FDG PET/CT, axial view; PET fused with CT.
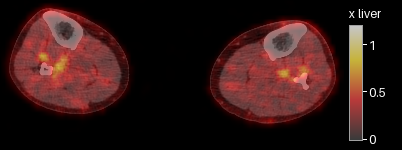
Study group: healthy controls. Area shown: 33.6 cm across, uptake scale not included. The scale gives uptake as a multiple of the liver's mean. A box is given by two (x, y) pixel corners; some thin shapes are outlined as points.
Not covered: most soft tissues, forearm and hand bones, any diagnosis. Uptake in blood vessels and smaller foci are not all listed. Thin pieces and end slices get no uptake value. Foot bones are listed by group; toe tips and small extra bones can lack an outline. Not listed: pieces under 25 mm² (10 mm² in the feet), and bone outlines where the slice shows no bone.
The slice passes through the lower legs.
Anatomy and uptake:
- Left fibula: (294, 73)-(307, 89)
- Right fibula: (40, 63)-(52, 75)
- Left tibia: (263, 23)-(306, 60); mean uptake 0.1 times the liver's
- Right tibia: (43, 10)-(82, 49); mean uptake 0.1 times the liver's